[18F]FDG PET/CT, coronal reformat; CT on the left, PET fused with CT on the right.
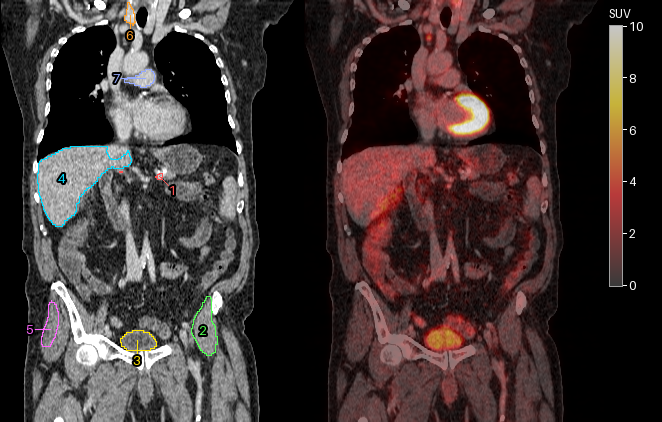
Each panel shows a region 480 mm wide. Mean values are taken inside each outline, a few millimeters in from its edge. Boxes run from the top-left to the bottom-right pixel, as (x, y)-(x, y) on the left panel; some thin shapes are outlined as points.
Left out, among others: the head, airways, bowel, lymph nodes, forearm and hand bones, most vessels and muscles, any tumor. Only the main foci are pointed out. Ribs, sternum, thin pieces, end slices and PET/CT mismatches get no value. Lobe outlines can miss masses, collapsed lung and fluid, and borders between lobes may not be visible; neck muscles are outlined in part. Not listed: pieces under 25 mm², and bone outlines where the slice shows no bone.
The plane lies in the middle of the trunk.
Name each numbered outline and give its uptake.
1: portal and splenic vein
2: left iliopsoas, SUVmean about 0.9
3: urinary bladder, peak SUV 6.4 in this picture
4: liver, SUVmean about 2.3
5: right gluteus medius, SUVmean about 0.8
6: right thyroid lobe, SUVmean about 1.6
7: pulmonary artery, SUVmean about 1.7
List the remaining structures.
Left lower lobe: outline (215, 105) (225, 107) (229, 134) (234, 139) (236, 153) (223, 143) (181, 142) (168, 143) (167, 145) (165, 143) (171, 139) (179, 139) (189, 135) (206, 109); SUVmean about 0.1
Right lower lobe: (37, 113)-(112, 160); SUVmean about 0.3
Right middle lobe: (45, 81)-(103, 134); SUVmean about 0.4
Left upper lobe: (154, 32)-(225, 127); SUVmean about 0.4
Right upper lobe: (51, 26)-(115, 83); SUVmean about 0.3
Pancreas: (163, 169)-(175, 179); SUVmean about 2.0
Spleen: (220, 176)-(236, 217)
Stomach: (153, 144)-(201, 175); SUVmean about 1.4
Left thyroid lobe: (143, 8)-(155, 35); SUVmean about 1.3
Myocardium: outline (161, 96) (170, 96) (178, 101) (187, 116) (186, 127) (182, 134) (172, 140) (151, 140) (146, 136) (146, 133) (151, 135) (167, 133) (177, 125) (178, 116) (176, 111) (172, 106) (159, 102); SUVmean about 7.5
Left atrium: (122, 98)-(156, 132); SUVmean about 2.1
Right atrium: (112, 109)-(130, 130); SUVmean about 1.4
Left ventricle: (147, 103)-(177, 134); SUVmean about 8.1
Aorta: (123, 53)-(147, 74) and (141, 231)-(151, 258); SUVmean about 1.7
Left common iliac artery: (147, 255)-(154, 282)
Left external iliac artery: (181, 321)-(187, 327)
Right iliac artery: (118, 278)-(126, 286)
Right common iliac artery: (140, 255)-(145, 267)
Right external iliac artery: (104, 324)-(108, 329)
Left external iliac or femoral vein: (179, 328)-(187, 346)
Left common iliac vein: (135, 270)-(142, 282)
Right common iliac vein: (127, 268)-(137, 280)
Right external iliac or femoral vein: (105, 328)-(111, 337)
Inferior vena cava: (119, 199)-(140, 269) and (107, 146)-(126, 158) and (116, 128)-(130, 142); SUVmean about 1.3
Right gluteus minimus: (56, 294)-(69, 344); SUVmean about 1.0
Right iliopsoas: (71, 296)-(105, 333) and (68, 366)-(85, 383); SUVmean about 0.8
Left pubic bone: (145, 345)-(170, 368); SUVmean about 1.5
Left ilium: (212, 291)-(220, 314); SUVmean about 1.6
Right ilium, acetabulum and pubic bone: outline (55, 281) (61, 281) (64, 285) (78, 313) (79, 322) (83, 326) (85, 333) (100, 334) (129, 353) (142, 353) (142, 368) (134, 367) (121, 357) (103, 359) (90, 344) (83, 340) (76, 342) (70, 322) (70, 311) (66, 307) (65, 300) (54, 288) (51, 288) (52, 283); SUVmean about 1.3
Left clavicle: (179, 8)-(189, 18); SUVmean about 0.7
Right clavicle: (95, 0)-(104, 8)
Right femur: (76, 345)-(97, 365) and (54, 416)-(62, 421); SUVmean about 0.9
Right ribs: (96, 21)-(107, 23) and (72, 26)-(83, 33) and (59, 38)-(65, 44) and (51, 49)-(57, 55) and (47, 64)-(51, 70) and (46, 79)-(50, 89) and (45, 103)-(48, 115) and (37, 129)-(43, 142) and (33, 161)-(36, 172) and (35, 193)-(37, 200) and (40, 225)-(45, 233)
Left ribs: (176, 26)-(186, 31) and (195, 34)-(203, 38) and (209, 45)-(215, 52) and (216, 58)-(222, 67) and (221, 75)-(226, 83) and (225, 90)-(229, 102) and (228, 114)-(234, 127) and (235, 143)-(240, 153) and (238, 173)-(242, 185) and (237, 201)-(242, 211)
A focus of increased uptake lies in the chest, near the midline, at (122, 34)-(126, 40); peak SUV 4.7 in this picture. Focal uptake in the lower neck, left of the midline, next to the left thyroid lobe, at (147, 0)-(156, 5): peak SUV 4.2 in this picture.
There is increased uptake outside the named organs at (76, 223)-(79, 226) (peak SUV 4.4 in this picture). Uptake is also increased at (74, 197)-(84, 209), (86, 193)-(91, 198) and (93, 188)-(97, 192) (highest among them: peak SUV 5.0 in this picture).